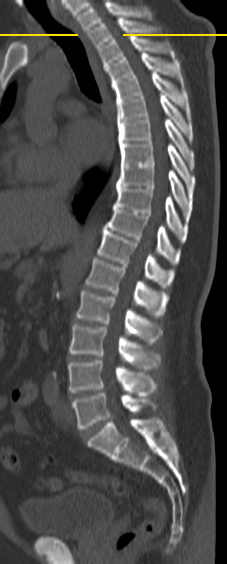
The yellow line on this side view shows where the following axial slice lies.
The line runs through the body of T2.
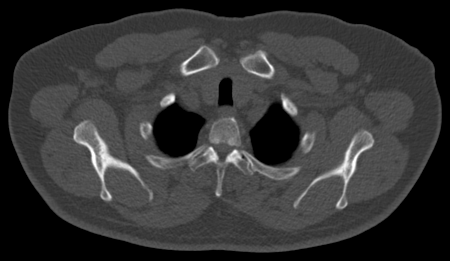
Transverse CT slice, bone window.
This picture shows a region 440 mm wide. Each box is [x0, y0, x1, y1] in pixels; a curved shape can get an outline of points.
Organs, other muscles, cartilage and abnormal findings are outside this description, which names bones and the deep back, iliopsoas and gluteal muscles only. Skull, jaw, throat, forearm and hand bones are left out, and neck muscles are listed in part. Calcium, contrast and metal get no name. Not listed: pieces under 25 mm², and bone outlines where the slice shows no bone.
| Structure | Location |
|---|---|
| T2 | [208, 118, 240, 144] and [216, 170, 223, 195] and [224, 158, 232, 163] |
| part of T3 | [190, 147, 217, 169] and [227, 150, 252, 174] |
| left rib 1 | [282, 96, 297, 115] |
| left rib 2 | [301, 133, 314, 152] |
| left rib 3 | outline 241,145 247,153 265,166 276,169 298,167 298,171 284,178 268,177 254,170 242,154 |
| right rib 1 | [161, 93, 173, 106] |
| right rib 2 | [141, 122, 152, 138] |
| right rib 3 | outline 204,144 199,154 172,168 153,165 147,158 150,155 159,158 183,158 |
| left clavicle | [241, 51, 276, 79] |
| right clavicle | [177, 46, 218, 75] |
| left scapula | outline 358,129 368,131 373,144 357,158 355,172 346,189 346,205 336,207 343,184 339,178 329,177 311,186 295,206 295,201 312,180 341,159 |
| right scapula | outline 86,119 94,123 110,144 110,154 137,172 150,195 128,171 109,169 104,179 111,199 101,197 101,185 91,164 90,151 73,139 75,126 |
| left paraspinal muscles | [225, 167, 257, 198] |
| right paraspinal muscles | [182, 166, 215, 197] |